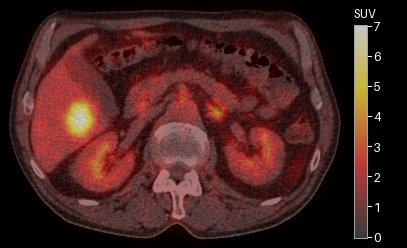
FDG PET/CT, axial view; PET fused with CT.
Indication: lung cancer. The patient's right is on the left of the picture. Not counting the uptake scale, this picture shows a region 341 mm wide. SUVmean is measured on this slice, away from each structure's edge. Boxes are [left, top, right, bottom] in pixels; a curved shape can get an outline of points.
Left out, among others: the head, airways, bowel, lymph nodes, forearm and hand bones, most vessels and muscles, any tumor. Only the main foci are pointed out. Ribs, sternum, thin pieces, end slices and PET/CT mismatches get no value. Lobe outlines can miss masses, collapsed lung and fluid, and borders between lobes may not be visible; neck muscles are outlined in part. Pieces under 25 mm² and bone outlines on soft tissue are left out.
Abdomen.
[{"structure": "left adrenal gland", "location": "[208, 106, 221, 120]"}, {"structure": "gallbladder", "location": "[65, 53, 113, 109]", "uptake": "SUVmean 1.3"}, {"structure": "left kidney", "location": "[225, 127, 285, 185]", "uptake": "SUVmean 2.2"}, {"structure": "right kidney", "location": "[71, 132, 133, 191]", "uptake": "SUVmean 2.5"}, {"structure": "liver", "location": "outline 89,35 96,35 96,40 81,52 66,55 64,65 71,80 98,102 108,118 108,125 69,152 55,168 46,171 37,161 31,143 37,89 66,50 and [133, 32, 155, 37]", "uptake": "SUVmean 2.1"}, {"structure": "pancreas", "location": "outline 179,69 192,69 215,79 232,92 238,108 232,111 222,108 198,83 185,80 163,85 159,89 161,94 153,100 148,98 143,105 140,96 145,84 142,82", "uptake": "SUVmean 1.5"}, {"structure": "aorta", "location": "[171, 98, 198, 120]", "uptake": "SUVmean 1.8"}, {"structure": "inferior vena cava", "location": "[139, 106, 159, 120]"}, {"structure": "portal and splenic vein", "location": "[160, 86, 167, 92]"}, {"structure": "left deep back muscles", "location": "[186, 189, 256, 228]", "uptake": "SUVmean 0.7"}, {"structure": "right deep back muscles", "location": "[99, 190, 168, 225]", "uptake": "SUVmean 0.7"}, {"structure": "left psoas", "location": "[208, 150, 215, 168]"}, {"structure": "right psoas", "location": "[143, 152, 150, 169]"}, {"structure": "vertebrae (parts of two levels)", "location": "[154, 122, 207, 146] and [165, 156, 195, 165] and [153, 169, 167, 191] and [186, 170, 201, 195] and [162, 179, 192, 217]", "uptake": "SUVmean 1.1"}, {"structure": "right ribs", "location": "[23, 92, 33, 112] and [31, 159, 42, 177] and [79, 199, 98, 205]"}, {"structure": "left ribs", "location": "[311, 149, 319, 169] and [262, 198, 279, 203]"}]
There is increased uptake at [67, 103, 92, 135] (peak above SUV 7, the top of the scale).